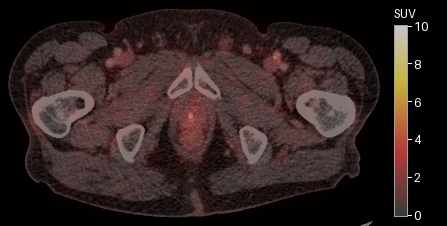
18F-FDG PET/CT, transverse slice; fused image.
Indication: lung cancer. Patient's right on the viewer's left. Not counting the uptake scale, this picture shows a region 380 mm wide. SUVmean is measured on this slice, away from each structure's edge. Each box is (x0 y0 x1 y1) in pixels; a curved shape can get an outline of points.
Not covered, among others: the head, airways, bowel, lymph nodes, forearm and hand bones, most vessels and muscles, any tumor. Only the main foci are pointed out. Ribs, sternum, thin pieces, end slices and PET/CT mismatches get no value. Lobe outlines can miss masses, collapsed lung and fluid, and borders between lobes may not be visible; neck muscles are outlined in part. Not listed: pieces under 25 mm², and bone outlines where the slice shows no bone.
Pelvis.
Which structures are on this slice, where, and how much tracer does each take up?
| Structure | Location | Uptake |
|---|---|---|
| left gluteus maximus | (212 147 343 194) | SUVmean 0.4 |
| right gluteus maximus | (44 147 171 198) | SUVmean 0.5 |
| left iliopsoas | (289 72 311 92) | SUVmean 0.7 |
| right iliopsoas | (75 64 103 89) | SUVmean 0.7 |
| left ischium | (239 126 266 163) | SUVmean 0.5 |
| left pubic bone | (195 66 220 101) | SUVmean 0.8 |
| right ischium | (116 124 143 162) | SUVmean 0.5 |
| right pubic bone | (167 67 192 98) | SUVmean 0.9 |
| left femur | (296 90 354 136) | SUVmean 0.4 |
| right femur | (32 90 93 137) | SUVmean 0.5 |